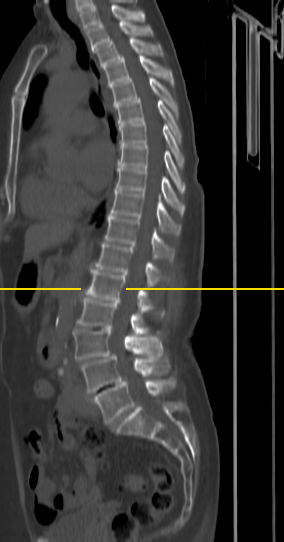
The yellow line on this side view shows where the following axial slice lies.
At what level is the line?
The line crosses the L1 vertebral body.
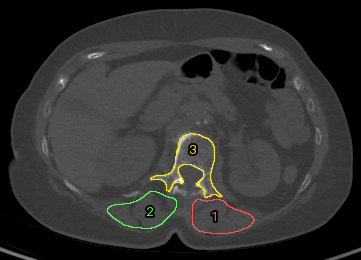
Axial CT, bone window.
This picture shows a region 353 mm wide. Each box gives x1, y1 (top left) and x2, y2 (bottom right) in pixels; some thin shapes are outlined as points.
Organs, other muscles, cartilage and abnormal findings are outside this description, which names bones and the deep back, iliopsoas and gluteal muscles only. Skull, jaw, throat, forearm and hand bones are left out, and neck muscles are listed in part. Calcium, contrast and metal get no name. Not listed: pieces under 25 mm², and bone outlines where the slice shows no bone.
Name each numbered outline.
1: left deep back muscles
2: right deep back muscles
3: L1 vertebra
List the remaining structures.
Part of T12: x1=173 y1=186 x2=185 y2=195 and x1=192 y1=190 x2=203 y2=195
Left 8th rib: x1=295 y1=77 x2=302 y2=89
Left 9th rib: x1=307 y1=99 x2=313 y2=110
Left 10th rib: x1=316 y1=129 x2=320 y2=144
Left 11th rib: x1=299 y1=174 x2=310 y2=191
Right 8th rib: x1=55 y1=78 x2=64 y2=89
Right 9th rib: x1=44 y1=102 x2=49 y2=115
Right 10th rib: x1=42 y1=138 x2=47 y2=155
Right 11th rib: x1=65 y1=181 x2=78 y2=192
Right 12th rib: x1=125 y1=191 x2=138 y2=196
Right psoas: x1=160 y1=157 x2=165 y2=166